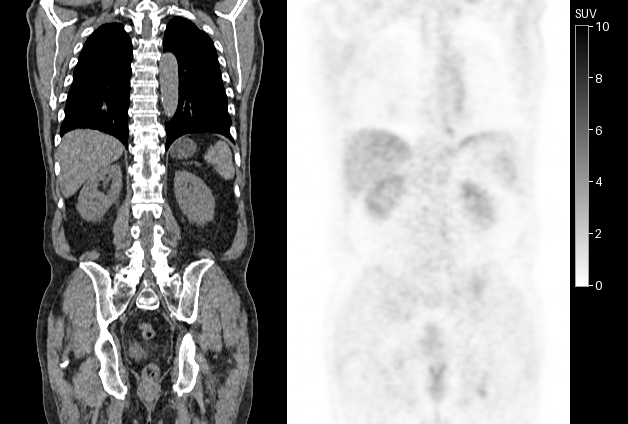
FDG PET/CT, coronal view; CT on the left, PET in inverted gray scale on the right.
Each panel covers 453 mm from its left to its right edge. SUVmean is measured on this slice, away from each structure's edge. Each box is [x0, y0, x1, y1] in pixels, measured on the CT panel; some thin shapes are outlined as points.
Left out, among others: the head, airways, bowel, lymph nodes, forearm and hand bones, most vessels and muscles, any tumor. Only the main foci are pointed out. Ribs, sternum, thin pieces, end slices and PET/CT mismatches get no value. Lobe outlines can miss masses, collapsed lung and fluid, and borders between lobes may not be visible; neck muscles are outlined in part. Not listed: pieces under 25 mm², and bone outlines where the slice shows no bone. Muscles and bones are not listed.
The plane lies in the back part of the trunk.
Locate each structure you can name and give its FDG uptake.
The left kidney is at [174, 169, 213, 224], SUVmean about 1.9, below the liver. Right kidney, [77, 163, 121, 220], SUVmean about 2.3, similar to the liver. Liver [57, 129, 123, 196]: SUVmean about 2.3. Left lower lobe [165, 54, 232, 149]: SUVmean about 0.3, well below the liver. The right lower lobe is at [60, 56, 131, 147], SUVmean about 0.4, well below the liver. Left upper lobe [163, 17, 220, 74]: SUVmean about 0.3, well below the liver. Right upper lobe, [73, 23, 131, 76], SUVmean about 0.3, well below the liver. Spleen [204, 141, 234, 179]: SUVmean about 1.5, below the liver. The stomach is at [170, 137, 195, 158], SUVmean about 1.4, below the liver. Aorta [159, 53, 178, 117]: SUVmean about 1.7, below the liver.